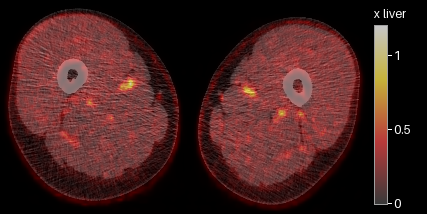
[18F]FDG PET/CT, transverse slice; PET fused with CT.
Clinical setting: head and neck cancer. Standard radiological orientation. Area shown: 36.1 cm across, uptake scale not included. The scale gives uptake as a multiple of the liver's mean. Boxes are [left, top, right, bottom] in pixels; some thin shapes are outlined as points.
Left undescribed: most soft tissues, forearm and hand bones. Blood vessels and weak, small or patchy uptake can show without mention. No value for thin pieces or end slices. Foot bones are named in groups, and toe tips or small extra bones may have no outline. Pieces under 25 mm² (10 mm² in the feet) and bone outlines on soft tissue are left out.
Thigh level.
| Structure | Location | Uptake |
|---|---|---|
| left femur | [282, 68, 312, 106] | about 0.1 x liver |
| right femur | [57, 58, 87, 94] | about 0.1 x liver |